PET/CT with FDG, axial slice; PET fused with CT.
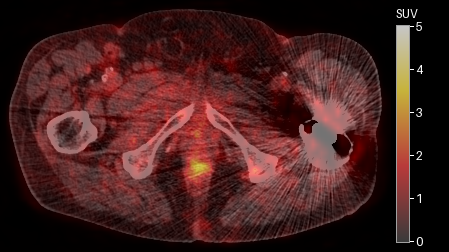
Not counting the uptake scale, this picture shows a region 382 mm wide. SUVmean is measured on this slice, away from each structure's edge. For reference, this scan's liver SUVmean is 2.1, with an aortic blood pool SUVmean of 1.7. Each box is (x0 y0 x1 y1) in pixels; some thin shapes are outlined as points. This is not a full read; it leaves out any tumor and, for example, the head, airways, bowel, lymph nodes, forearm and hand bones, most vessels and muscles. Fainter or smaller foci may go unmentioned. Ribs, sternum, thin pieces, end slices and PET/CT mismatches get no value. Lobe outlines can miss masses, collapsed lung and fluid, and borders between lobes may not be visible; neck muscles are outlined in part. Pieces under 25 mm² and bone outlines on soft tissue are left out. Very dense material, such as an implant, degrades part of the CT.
The slice passes through the pelvis.
Left gluteus maximus, (223 178 324 226), mean SUV 0.6. Right gluteus maximus, (55 161 168 221), mean SUV 0.7. The right iliopsoas muscle is at (86 99 99 112). The left ischiopubic ramus and ischium are at outline 206,103 223,115 247,143 259,152 277,158 274,174 261,182 250,180 244,156 210,122, mean SUV 1.1. Right ischium and pubis outline 190,104 192,111 188,119 170,132 155,150 151,172 143,179 132,177 124,169 123,153 151,140 176,112: mean SUV 1.1. Left femur, (299 114 346 170), mean SUV 0.5. The right femur is at (47 110 97 153), mean SUV 0.6.